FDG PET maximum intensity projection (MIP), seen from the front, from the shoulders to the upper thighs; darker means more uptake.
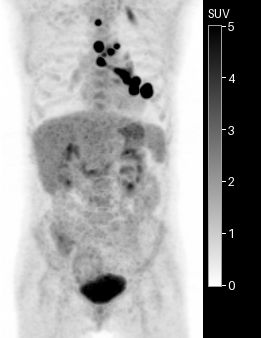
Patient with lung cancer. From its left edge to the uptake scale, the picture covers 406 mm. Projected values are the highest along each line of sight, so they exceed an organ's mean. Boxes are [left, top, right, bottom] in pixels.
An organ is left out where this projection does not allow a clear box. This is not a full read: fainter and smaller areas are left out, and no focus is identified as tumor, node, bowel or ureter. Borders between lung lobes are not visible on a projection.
| Structure | Location | Uptake |
|---|---|---|
| liver | [30, 112, 145, 201] | projected value about SUV 2.2 |
| spleen | [125, 121, 166, 165] | projected value about SUV 1.9 |
| right kidney | [49, 134, 86, 198] | peak SUV 4.4 in this picture |
| left kidney | [114, 137, 148, 201] | peak SUV 4.5 in this picture |
| urinary bladder | [77, 272, 126, 305] | peak above SUV 5, the top of the scale |
Increased uptake in the chest, left of the midline covers [91, 40, 153, 99] (peak above SUV 5, the top of the scale). A focus of increased uptake lies in the chest, near the midline, at [93, 17, 102, 26]; peak above SUV 5, the top of the scale. A focus of increased uptake lies in the lower neck or upper chest, left of the midline, at [126, 8, 133, 21]; peak SUV 3.8 in this picture.